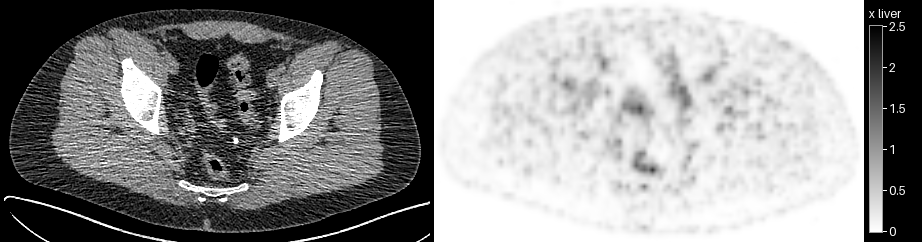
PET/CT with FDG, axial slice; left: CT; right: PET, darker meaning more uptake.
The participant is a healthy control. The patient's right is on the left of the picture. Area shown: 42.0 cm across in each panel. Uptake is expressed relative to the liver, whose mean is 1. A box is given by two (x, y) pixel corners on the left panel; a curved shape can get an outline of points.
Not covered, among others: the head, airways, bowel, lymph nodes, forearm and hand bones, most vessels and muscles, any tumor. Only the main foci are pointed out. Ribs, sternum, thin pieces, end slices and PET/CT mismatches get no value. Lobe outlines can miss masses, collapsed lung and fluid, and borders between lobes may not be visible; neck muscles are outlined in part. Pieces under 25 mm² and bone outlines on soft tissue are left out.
Pelvic level.
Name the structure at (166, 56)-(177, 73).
Right external iliac vein.
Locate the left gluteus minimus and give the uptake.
Outline (332, 68) (339, 70) (336, 76) (336, 104) (325, 126) (309, 135) (322, 107) (326, 78); mean uptake 0.3 times the liver's.
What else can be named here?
Right iliopsoas: (117, 34)-(165, 81); mean uptake 0.3 times the liver's
Left gluteus medius: (315, 61)-(376, 141); mean uptake 0.2 times the liver's
Right external iliac artery: (161, 50)-(170, 58)
Right ilium and acetabulum: (121, 58)-(160, 133); mean uptake 0.6 times the liver's
Right gluteus maximus: (58, 113)-(182, 203); mean uptake 0.2 times the liver's
Left gluteus maximus: (240, 134)-(381, 206); mean uptake 0.2 times the liver's
Sacrum: outline (180, 181) (206, 188) (231, 188) (241, 184) (247, 184) (248, 187) (228, 194) (227, 200) (224, 201) (220, 200) (219, 195) (205, 194) (205, 200) (200, 201) (197, 191) (180, 186)
Left external iliac vein: (266, 68)-(279, 87)
Left iliopsoas: (278, 45)-(331, 90); mean uptake 0.2 times the liver's
Left external iliac artery: (278, 62)-(285, 72)
Right gluteus minimus: (98, 56)-(130, 120); mean uptake 0.3 times the liver's
Left ilium and acetabulum: (278, 70)-(322, 141); mean uptake 0.5 times the liver's
Right gluteus medius: (61, 53)-(103, 126); mean uptake 0.2 times the liver's